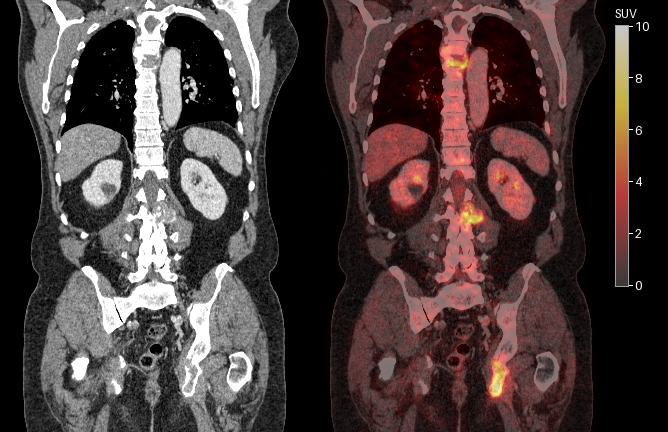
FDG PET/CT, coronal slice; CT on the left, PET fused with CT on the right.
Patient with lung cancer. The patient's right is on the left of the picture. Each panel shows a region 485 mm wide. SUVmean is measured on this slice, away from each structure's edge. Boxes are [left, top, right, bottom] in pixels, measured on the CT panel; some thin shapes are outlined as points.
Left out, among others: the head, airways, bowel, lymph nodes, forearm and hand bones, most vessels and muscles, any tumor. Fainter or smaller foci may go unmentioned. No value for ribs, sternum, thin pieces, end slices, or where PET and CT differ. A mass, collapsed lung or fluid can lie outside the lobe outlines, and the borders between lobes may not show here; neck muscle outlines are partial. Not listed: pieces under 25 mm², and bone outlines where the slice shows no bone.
The plane lies in the back part of the trunk.
Structures:
Left kidney: [180, 158, 225, 218]; SUVmean 2.8
Right kidney: [82, 159, 121, 205]; SUVmean 2.7
Liver: [57, 124, 119, 180]; SUVmean 2.2
Left lower lobe: [176, 62, 237, 128] and [182, 91, 187, 99] and [165, 41, 170, 46]; SUVmean 0.5
Right lower lobe: [62, 54, 134, 149]; SUVmean 0.8
Left upper lobe: [165, 16, 232, 85]; SUVmean 0.7
Right upper lobe: [76, 21, 133, 73]; SUVmean 0.6
Spleen: [183, 127, 241, 175]; SUVmean 1.8
Aorta: [160, 48, 181, 125]; SUVmean 1.9
Left deep back muscles: [153, 0, 173, 8]
Right deep back muscles: [125, 0, 143, 14]; SUVmean 1.2
Left gluteus maximus: [223, 416, 237, 430]
Right gluteus maximus: outline 52,321 58,330 60,343 64,351 60,369 62,385 73,397 86,401 84,421 79,431 70,430 68,426 69,405 67,402 57,398 46,374 45,343 48,326; SUVmean 1.0
Left gluteus medius: [217, 272, 258, 350]; SUVmean 0.8
Right gluteus medius: [57, 270, 98, 343]; SUVmean 0.9
Left gluteus minimus: [214, 339, 223, 346]
Left iliacus: [195, 281, 213, 299]; SUVmean 0.7
Right iliacus: [102, 279, 108, 290]
Left hip bone: outline 222,263 227,264 232,270 227,272 212,302 208,316 210,349 207,355 198,363 201,372 198,374 193,393 189,397 185,397 182,392 182,386 187,375 185,374 185,359 196,337 195,328 190,321 191,311 195,305 203,304 212,297 218,284 216,269; SUVmean 1.5 away from the focus
Right ilium: outline 82,266 89,266 93,270 97,279 98,290 105,298 112,299 114,303 114,308 121,323 108,334 102,323 101,304 96,297 91,281 80,269; SUVmean 1.7
Right hip bone: [117, 354, 124, 368]
Right ischium: [112, 378, 120, 394]
Sacrum: [113, 285, 175, 321]; SUVmean 1.5
Left femur: [227, 351, 251, 391]; SUVmean 0.4
Right femur: [72, 356, 87, 379]
Left humerus: [239, 0, 251, 5]
Left scapula: outline 213,0 238,0 247,6 248,35 258,68 256,106 252,105 251,66 237,26 229,13 222,8 216,7; SUVmean 1.1
Right scapula: outline 43,0 56,0 57,7 66,19 83,19 81,22 72,23 65,27 59,36 58,46 50,66 47,87 48,108 46,112 42,108 43,84 48,77 49,63 56,48 59,24 49,4; SUVmean 1.2
Vertebrae (parts of 17 levels): [144, 0, 154, 8] and outline 173,4 174,7 172,12 162,18 150,12 142,19 137,20 136,16 144,11 156,11 158,13 162,9 and [125, 7, 130, 10] and [138, 20, 160, 40] and [140, 41, 159, 55] and [135, 53, 158, 67] and [135, 66, 154, 80] and [135, 81, 156, 95] and [135, 97, 158, 111] and [134, 113, 159, 128] and [135, 129, 162, 145] and [135, 146, 163, 164] and [137, 166, 164, 178] and [136, 189, 143, 200] and [159, 189, 164, 199] and outline 140,206 143,206 143,212 146,215 148,213 152,216 156,214 159,211 157,208 159,208 169,214 173,214 174,218 168,222 161,221 158,237 155,235 154,226 151,224 149,235 146,238 143,219 133,218 129,220 127,218 129,214 135,215 and outline 161,224 167,236 176,233 176,240 173,241 168,237 163,237 158,256 153,244 150,246 149,253 146,256 143,248 143,238 139,237 141,226 143,227 143,237 146,240 152,234 158,240 161,233 and [126, 234, 131, 240] and outline 141,243 142,253 145,258 153,254 159,258 164,243 167,257 170,258 175,254 179,257 176,260 172,258 170,260 165,259 161,265 153,260 144,265 136,259 and [122, 251, 126, 257] and [129, 262, 146, 282] and [159, 262, 176, 280] and [140, 279, 164, 286]; SUVmean 2.8 outside the foci
Right ribs: [126, 20, 134, 26] and [87, 23, 98, 32] and [137, 37, 139, 42] and [78, 41, 84, 49] and [71, 58, 77, 66] and [67, 75, 72, 83] and [65, 90, 70, 102] and [60, 112, 65, 124] and [57, 140, 59, 152] and [55, 173, 59, 184] and [61, 214, 67, 223] and [82, 231, 86, 237]
Left ribs: [175, 6, 203, 18] and [162, 22, 166, 30] and [213, 30, 222, 38] and [224, 49, 229, 59] and [228, 67, 234, 76] and [233, 86, 237, 95] and [236, 101, 240, 110] and [238, 121, 241, 132] and [246, 150, 250, 162] and [249, 181, 253, 190] and [242, 211, 247, 218]
Increased uptake in or close to the left kidney lies at [188, 169, 197, 179], [199, 196, 203, 198] and [205, 181, 211, 188]; highest among them: peak SUV 5.9 in this picture. On PET there is increased uptake at [91, 179, 94, 181] and [105, 173, 114, 182], in or next to the right kidney (brightest of these: peak SUV 5.8 in this picture).
An area of increased uptake lies in the left hip bone, covering [182, 359, 200, 396]; peak SUV 9.2 in this picture. A focus of increased uptake lies at the edge of the spine, at [137, 55, 162, 75]; peak SUV 8.1 in this picture. Focal uptake at the edge of the spine, at [151, 202, 176, 230]: peak SUV 7.6 in this picture. There is a focus of increased uptake at the edge of the spine (peak SUV 4.7 in this picture), at [134, 44, 144, 53]. At the edge of a vertebra, degenerative change or muscle can take up FDG; infection, inflammation or a tumor can look the same.